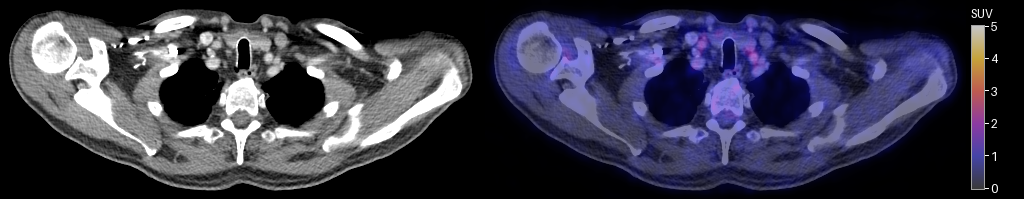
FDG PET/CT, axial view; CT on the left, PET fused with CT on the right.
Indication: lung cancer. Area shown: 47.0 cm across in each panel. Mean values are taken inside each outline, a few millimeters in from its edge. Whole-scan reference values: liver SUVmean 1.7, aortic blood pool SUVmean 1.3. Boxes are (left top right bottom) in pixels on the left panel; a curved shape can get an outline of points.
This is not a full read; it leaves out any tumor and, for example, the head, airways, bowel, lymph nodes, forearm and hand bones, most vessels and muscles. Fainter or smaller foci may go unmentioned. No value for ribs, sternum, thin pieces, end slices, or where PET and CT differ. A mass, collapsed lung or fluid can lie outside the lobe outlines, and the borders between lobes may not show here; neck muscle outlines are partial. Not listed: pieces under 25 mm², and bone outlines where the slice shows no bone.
Level of the thoracic inlet.
[{"structure": "upper lobe of the left lung", "location": "(263 65 322 124)", "uptake": "mean SUV 0.4, well below the liver"}, {"structure": "upper lobe of the right lung", "location": "(160 59 219 124)", "uptake": "mean SUV 0.4, well below the liver"}, {"structure": "left lobe of the thyroid", "location": "(244 31 270 50)", "uptake": "mean SUV 1.0, below the liver"}, {"structure": "right lobe of the thyroid", "location": "(225 31 243 48)"}, {"structure": "left paraspinal muscles", "location": "(246 133 276 158)", "uptake": "mean SUV 0.6"}, {"structure": "right paraspinal muscles", "location": "(205 133 235 160)", "uptake": "mean SUV 0.6"}, {"structure": "left clavicle", "location": "outline 318,24 329,25 346,32 359,44 361,50 358,51 321,31 316,27", "uptake": "mean SUV 0.5"}, {"structure": "right clavicle", "location": "(154 16 195 33)"}, {"structure": "right humerus", "location": "(31 22 76 73)", "uptake": "mean SUV 0.4"}, {"structure": "left scapula", "location": "outline 439,52 445,54 457,70 460,88 455,96 410,118 390,136 377,142 363,145 350,141 333,144 328,149 324,147 329,137 340,138 348,131 352,123 348,111 353,107 360,108 358,133 364,137 392,123 430,95 440,80 423,62 430,61 and (387 59 411 79)", "uptake": "mean SUV 0.5"}, {"structure": "right scapula", "location": "outline 90,38 98,39 105,46 107,72 98,87 111,102 114,120 154,149 152,154 74,100 82,81 66,79 65,75 78,57 91,58", "uptake": "mean SUV 0.7"}, {"structure": "vertebrae (parts of three levels)", "location": "(228 79 258 92) and (226 91 258 115) and outline 223,121 232,122 237,130 244,130 254,121 259,124 245,136 241,163 237,161 236,136 222,126 and (205 128 222 141) and (262 130 273 140)", "uptake": "mean SUV 1.1"}, {"structure": "right ribs", "location": "(160 65 178 77) and (220 94 225 104) and (149 102 161 115) and (179 126 209 136)"}, {"structure": "left ribs", "location": "(308 67 322 78) and (260 96 264 106) and (323 102 336 117) and (274 129 308 136)"}]